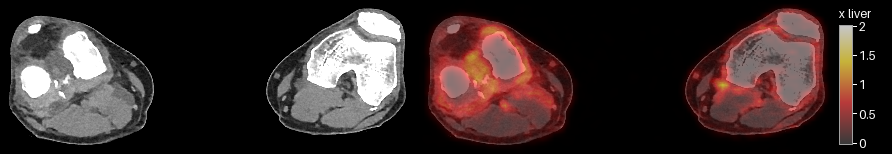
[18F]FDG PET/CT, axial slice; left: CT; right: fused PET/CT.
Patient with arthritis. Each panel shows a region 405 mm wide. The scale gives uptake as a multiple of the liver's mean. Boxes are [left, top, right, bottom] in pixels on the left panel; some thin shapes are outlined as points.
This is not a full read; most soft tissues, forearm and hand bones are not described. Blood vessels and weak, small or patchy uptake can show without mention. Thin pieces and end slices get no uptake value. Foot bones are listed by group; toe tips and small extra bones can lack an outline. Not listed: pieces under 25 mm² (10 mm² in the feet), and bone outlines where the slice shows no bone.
Level of the knees.
Left femur, [307, 28, 397, 108], mean uptake 0.1 times the liver's. Right femur [63, 31, 105, 79] and [21, 65, 49, 98]: mean uptake 0.2 times the liver's. Left patella, [359, 13, 400, 39], mean uptake 0.1 times the liver's. Right patella: [29, 23, 39, 32]. The right tibia is at [37, 71, 71, 112].
A focus of increased uptake lies in the left knee region, next to the left femur, at [296, 80, 309, 91]; peak uptake 1.4 times the liver's mean. A focus of increased uptake lies in the right knee region, next to the right femur, at [44, 49, 79, 101]; peak uptake 1.3 times the liver's mean. There is a focus of increased uptake in the right knee region, next to the right femur (peak uptake 1.1 times the liver's mean), at [62, 26, 95, 45]. There is a focus of increased uptake in the right knee region, next to the right femur (peak uptake 1.0 times the liver's mean), at [97, 46, 102, 53]. There is a focus of increased uptake in the right knee region, next to the right femur (peak uptake 1.0 times the liver's mean), at [97, 59, 112, 85]. A blood vessel, other physiologic uptake, inflammation or a lesion can look like this.